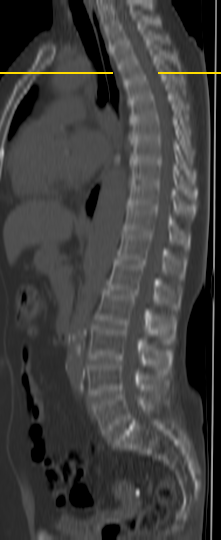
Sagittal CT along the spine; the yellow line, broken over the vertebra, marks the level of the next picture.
The slice is at T4.
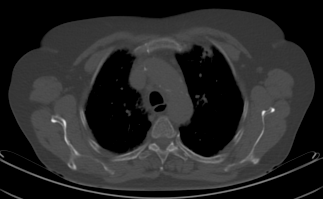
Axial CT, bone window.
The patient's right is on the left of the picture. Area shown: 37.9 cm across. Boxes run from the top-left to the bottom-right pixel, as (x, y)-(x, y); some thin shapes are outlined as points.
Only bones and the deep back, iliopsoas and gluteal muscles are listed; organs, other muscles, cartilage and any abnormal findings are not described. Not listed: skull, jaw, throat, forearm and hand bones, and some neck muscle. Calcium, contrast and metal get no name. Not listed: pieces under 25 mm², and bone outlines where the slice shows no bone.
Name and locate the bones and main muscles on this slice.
Structures:
- T4 vertebra: (151, 117)-(175, 138) and (149, 145)-(173, 162)
- Part of T5: (167, 143)-(186, 160) and (139, 151)-(148, 158) and (151, 144)-(157, 147)
- Left 2nd rib: (213, 42)-(235, 75)
- Left 3rd rib: (242, 102)-(247, 119)
- Left 4th rib: (233, 130)-(242, 144)
- Left 5th rib: outline (176, 134) (179, 135) (181, 144) (192, 153) (205, 158) (221, 155) (223, 156) (222, 159) (217, 162) (204, 162) (191, 158) (176, 144)
- Right 2nd rib: (91, 52)-(107, 83)
- Right 3rd rib: (80, 110)-(86, 128)
- Right 4th rib: (90, 140)-(99, 152)
- Right 5th rib: (112, 141)-(149, 160)
- Sternum: (146, 38)-(181, 52)
- Left scapula: outline (270, 107) (273, 107) (274, 110) (264, 116) (263, 133) (254, 148) (255, 154) (259, 157) (258, 161) (245, 160) (225, 169) (227, 165) (243, 159) (249, 153) (263, 127) (261, 112)
- Right scapula: outline (56, 113) (65, 119) (68, 138) (76, 149) (81, 154) (90, 154) (97, 158) (111, 171) (99, 161) (83, 155) (74, 158) (75, 168) (68, 165) (69, 149) (64, 140) (63, 129) (57, 122) (51, 121) (51, 117)
- Left deep back muscles: (167, 156)-(189, 171)
- Right deep back muscles: (136, 154)-(159, 170)